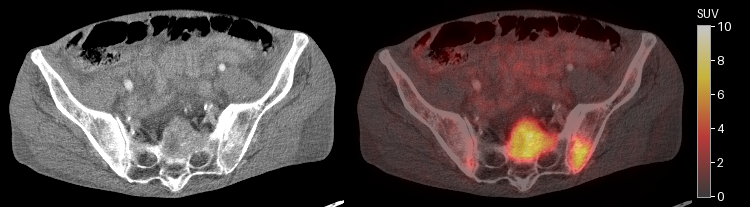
[18F]FDG PET/CT, axial slice; left: CT; right: fused PET/CT.
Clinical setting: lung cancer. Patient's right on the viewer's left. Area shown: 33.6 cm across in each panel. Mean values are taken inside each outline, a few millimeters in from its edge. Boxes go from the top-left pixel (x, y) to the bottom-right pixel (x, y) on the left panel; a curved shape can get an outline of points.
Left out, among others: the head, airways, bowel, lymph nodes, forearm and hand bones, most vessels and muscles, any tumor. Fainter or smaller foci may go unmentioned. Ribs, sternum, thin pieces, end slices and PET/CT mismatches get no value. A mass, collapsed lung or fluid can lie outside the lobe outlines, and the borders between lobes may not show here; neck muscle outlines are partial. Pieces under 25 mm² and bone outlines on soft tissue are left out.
The slice passes through the pelvis.
Left iliac artery: (218, 64) to (225, 70). Right iliac artery at (124, 79) to (132, 89). Left iliac vein: (213, 79) to (221, 90). Left deep back muscles at (190, 178) to (208, 189). Right deep back muscles at (147, 183) to (161, 191). Left gluteus maximus outline (295, 133) (298, 134) (298, 144) (288, 158) (252, 175) (232, 178) (256, 154) (280, 144): SUVmean 0.5. The right gluteus maximus is at outline (33, 145) (54, 148) (99, 170) (117, 174) (134, 189) (131, 192) (113, 189) (49, 166) (39, 160) (33, 152), SUVmean 0.5. The left gluteus medius is at outline (315, 60) (320, 60) (328, 71) (331, 85) (328, 99) (288, 132) (255, 146) (270, 119) (306, 90), SUVmean 0.4. Right gluteus medius outline (19, 84) (26, 84) (32, 104) (42, 116) (71, 134) (94, 155) (78, 155) (63, 147) (36, 143) (27, 138) (16, 126) (13, 112) (13, 96): SUVmean 0.4. Left gluteus minimus outline (304, 53) (308, 54) (308, 72) (303, 89) (282, 109) (266, 116) (267, 110) (292, 86) (296, 62): SUVmean 0.5. Right gluteus minimus outline (32, 67) (37, 70) (58, 109) (80, 128) (81, 138) (53, 120) (39, 106) (30, 87): SUVmean 0.5. Left iliopsoas, outline (287, 45) (288, 55) (262, 95) (252, 101) (238, 101) (221, 86) (219, 77) (230, 67) (252, 77) (262, 76), SUVmean 0.7. Right iliopsoas (58, 68) to (117, 109): SUVmean 0.7. The left ilium is at outline (295, 33) (305, 34) (308, 43) (298, 54) (291, 86) (260, 116) (234, 169) (224, 172) (219, 148) (229, 120) (229, 108) (252, 102) (269, 89) (289, 55), SUVmean 1.0 outside the focus. Right ilium, outline (35, 50) (40, 50) (46, 63) (79, 102) (109, 114) (117, 122) (125, 144) (123, 167) (118, 172) (104, 160) (82, 128) (55, 103) (47, 80) (32, 59), SUVmean 1.1. Sacrum, outline (226, 110) (228, 120) (218, 148) (220, 173) (195, 173) (177, 190) (162, 184) (158, 178) (146, 183) (129, 181) (126, 176) (126, 141) (119, 124) (133, 144) (154, 147) (165, 139) (176, 147) (185, 148) (190, 165) (201, 167) (210, 158) (202, 147) (216, 129) (222, 111), SUVmean 0.7 away from the focus.
There is a focus of increased uptake at the edge of the sacrum (peak SUV 8.0 in this picture), at (160, 121) to (205, 159). A focus of increased uptake lies in the left ilium, at (223, 138) to (242, 169); peak SUV 7.3 in this picture.